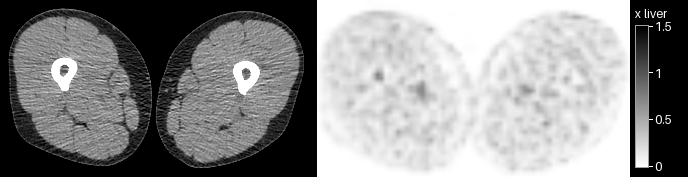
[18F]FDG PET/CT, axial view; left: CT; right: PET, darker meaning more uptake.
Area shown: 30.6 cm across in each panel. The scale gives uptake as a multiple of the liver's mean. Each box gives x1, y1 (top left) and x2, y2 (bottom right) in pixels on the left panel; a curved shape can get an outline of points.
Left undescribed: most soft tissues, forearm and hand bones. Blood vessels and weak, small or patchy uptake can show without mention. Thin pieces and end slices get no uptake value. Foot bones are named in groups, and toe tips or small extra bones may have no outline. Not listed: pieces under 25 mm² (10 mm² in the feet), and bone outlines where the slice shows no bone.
Thigh level.
The left femur is at x1=233 y1=60 x2=259 y2=94, mean uptake 0.2 times the liver's. Right femur x1=51 y1=57 x2=77 y2=90: mean uptake 0.3 times the liver's.